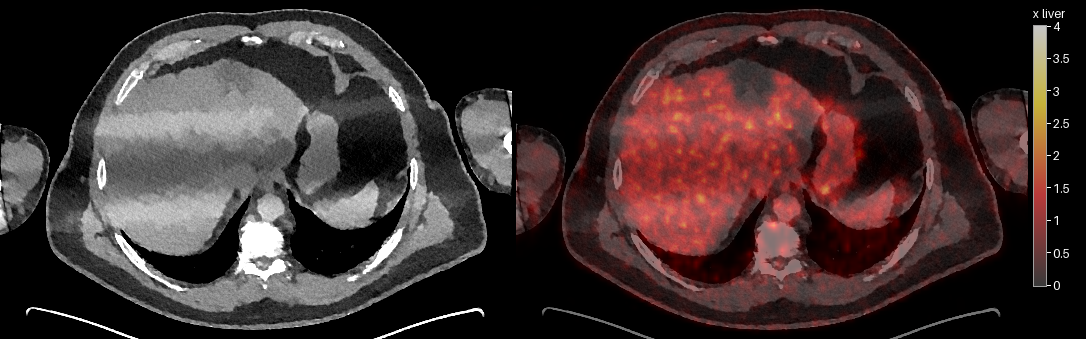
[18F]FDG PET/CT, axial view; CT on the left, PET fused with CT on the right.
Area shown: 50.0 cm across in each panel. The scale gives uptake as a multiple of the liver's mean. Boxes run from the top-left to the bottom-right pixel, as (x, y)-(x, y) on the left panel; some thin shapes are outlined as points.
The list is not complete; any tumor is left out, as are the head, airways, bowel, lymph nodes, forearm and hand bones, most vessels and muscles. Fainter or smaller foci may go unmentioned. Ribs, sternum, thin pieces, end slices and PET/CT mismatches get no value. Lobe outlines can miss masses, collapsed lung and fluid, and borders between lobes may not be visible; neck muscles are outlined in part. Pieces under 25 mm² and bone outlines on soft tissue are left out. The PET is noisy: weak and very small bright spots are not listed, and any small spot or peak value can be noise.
Lower chest and upper abdomen.
Liver, (112, 59)-(306, 164) and (110, 162)-(258, 255), here 1.1 times the whole liver's mean. The left lower lobe is at (290, 193)-(407, 273), mean uptake 0.4 times the liver's. The right lower lobe is at outline (245, 202) (237, 224) (234, 260) (225, 272) (208, 283) (190, 283) (169, 277) (141, 257) (136, 249) (164, 258) (205, 255) (218, 244) (227, 225), mean uptake 0.3 times the liver's. The spleen is at (313, 182)-(381, 229), mean uptake 1.0 times the liver's. Stomach, (295, 109)-(340, 195), mean uptake 1.0 times the liver's; in or next to it: peak uptake 2.2 times the liver's mean. Aorta (258, 193)-(284, 221): mean uptake 1.1 times the liver's. Inferior vena cava at (228, 178)-(238, 192). Left deep back muscles, (271, 276)-(328, 301), mean uptake 0.3 times the liver's. Right deep back muscles, (204, 277)-(260, 307), mean uptake 0.4 times the liver's. The left humerus is at (505, 130)-(511, 152). Vertebrae (parts of two levels): (245, 244)-(280, 257) and (270, 259)-(283, 267) and (247, 264)-(255, 267) and (244, 267)-(283, 280). Right ribs: (115, 71)-(140, 104) and (98, 159)-(105, 189) and outline (115, 234) (128, 243) (128, 246) (142, 260) (147, 271) (183, 290) (167, 286) (144, 272) (121, 249) and (234, 253)-(245, 274). Left ribs at (389, 88)-(404, 110) and (411, 159)-(416, 189) and outline (398, 230) (400, 230) (399, 241) (393, 249) (376, 266) (363, 273) (377, 258) (381, 248) and (348, 276)-(357, 281).